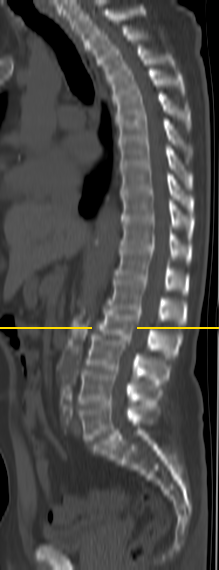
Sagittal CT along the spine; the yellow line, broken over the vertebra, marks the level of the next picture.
The slice is at L2.
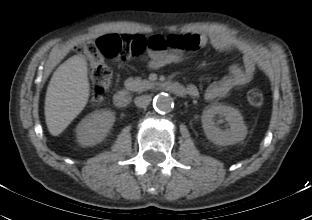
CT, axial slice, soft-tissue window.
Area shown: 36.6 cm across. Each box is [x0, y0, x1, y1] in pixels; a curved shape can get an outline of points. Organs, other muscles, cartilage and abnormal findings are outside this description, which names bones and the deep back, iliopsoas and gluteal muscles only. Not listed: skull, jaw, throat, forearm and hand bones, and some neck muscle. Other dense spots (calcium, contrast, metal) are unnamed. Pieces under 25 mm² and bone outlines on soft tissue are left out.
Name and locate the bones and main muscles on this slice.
[{"structure": "L2", "location": "outline 158,120 165,120 172,125 173,144 170,156 189,168 174,165 168,174 159,165 166,159 165,154 151,148 141,154 148,164 140,173 136,174 133,163 119,164 138,154 138,133 141,125"}, {"structure": "left rib 11", "location": "[265, 137, 271, 146]"}, {"structure": "left rib 12", "location": "[233, 164, 239, 169]"}, {"structure": "left paraspinal muscles", "location": "[160, 165, 219, 198]"}, {"structure": "right paraspinal muscles", "location": "[84, 166, 148, 198]"}, {"structure": "left psoas muscle", "location": "[177, 128, 195, 159]"}, {"structure": "right psoas muscle", "location": "[114, 128, 131, 155]"}]